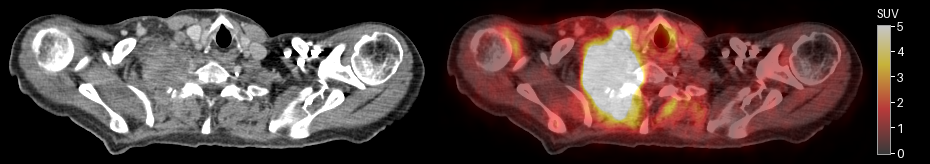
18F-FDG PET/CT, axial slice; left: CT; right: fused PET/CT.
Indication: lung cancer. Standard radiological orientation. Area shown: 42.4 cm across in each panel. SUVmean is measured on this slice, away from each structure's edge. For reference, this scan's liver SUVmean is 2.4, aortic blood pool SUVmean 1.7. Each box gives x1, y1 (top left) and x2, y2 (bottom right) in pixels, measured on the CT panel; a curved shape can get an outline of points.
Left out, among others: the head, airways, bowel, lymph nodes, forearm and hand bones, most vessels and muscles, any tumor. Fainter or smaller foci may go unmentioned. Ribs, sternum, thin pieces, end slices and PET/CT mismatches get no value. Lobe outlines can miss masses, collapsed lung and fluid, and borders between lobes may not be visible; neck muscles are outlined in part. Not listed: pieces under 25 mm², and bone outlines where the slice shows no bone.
Level of the thoracic inlet.
Left thyroid lobe at x1=241 y1=36 x2=249 y2=50. Right thyroid lobe: x1=201 y1=31 x2=207 y2=44. Left deep back muscles, x1=216 y1=99 x2=247 y2=127, SUVmean about 2.1. The right deep back muscles are at x1=184 y1=111 x2=199 y2=123. Left clavicle: x1=292 y1=37 x2=308 y2=59. The right clavicle is at x1=110 y1=38 x2=135 y2=63, SUVmean about 0.9. The left humerus is at x1=351 y1=32 x2=402 y2=84, SUVmean about 0.4. Right humerus x1=31 y1=27 x2=74 y2=72: SUVmean about 0.8. Left scapula outline 341,44 344,48 340,62 351,67 364,88 347,85 343,90 343,100 316,115 303,136 292,136 287,124 272,131 271,122 299,97 307,97 308,91 315,93 320,89 320,64: SUVmean about 1.1. Right scapula, outline 85,83 91,84 100,99 124,120 126,131 118,132 110,127 111,117 106,108 79,90 79,86 and x1=131 y1=87 x2=152 y2=125 and x1=75 y1=55 x2=94 y2=70 and x1=96 y1=51 x2=112 y2=65, SUVmean about 1.4. Vertebrae (parts of two levels) x1=196 y1=62 x2=229 y2=83 and x1=173 y1=84 x2=201 y2=97 and x1=225 y1=85 x2=252 y2=100 and x1=190 y1=88 x2=201 y2=94 and x1=220 y1=90 x2=230 y2=95 and x1=202 y1=119 x2=209 y2=132: SUVmean about 1.4. The left rib is at x1=248 y1=86 x2=266 y2=95.
An area of increased uptake lies in the lower neck, right of the midline, covering x1=143 y1=28 x2=205 y2=124; peak over SUV 5, where the scale ends.